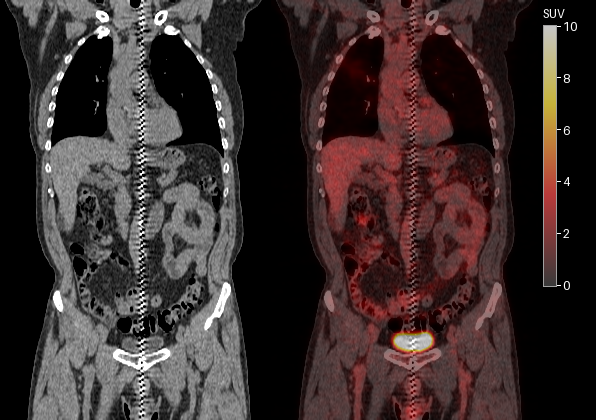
18F-FDG PET/CT, coronal view; left: CT; right: fused PET/CT.
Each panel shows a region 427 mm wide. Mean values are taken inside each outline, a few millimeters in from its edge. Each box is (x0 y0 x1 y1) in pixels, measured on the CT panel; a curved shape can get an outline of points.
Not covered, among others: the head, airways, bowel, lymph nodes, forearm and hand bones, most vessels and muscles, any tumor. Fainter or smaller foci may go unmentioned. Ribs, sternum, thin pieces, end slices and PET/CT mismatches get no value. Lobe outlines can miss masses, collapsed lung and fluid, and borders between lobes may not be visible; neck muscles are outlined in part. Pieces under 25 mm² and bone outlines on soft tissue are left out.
The plane lies in the middle of the trunk.
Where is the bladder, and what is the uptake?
At (144 336 162 351) and (122 337 138 351); peak above the display maximum of SUV 10.
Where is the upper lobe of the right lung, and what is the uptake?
At (57 37 111 93); mean SUV 0.6, well below the liver.
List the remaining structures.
Right external iliac or femoral vein: (99 328 107 342)
Left gluteus minimus: (224 300 228 308)
Aorta: (111 47 141 111) and (129 208 141 260); mean SUV 1.8, below the liver
Right lobe of the thyroid: (123 0 135 21)
Lower lobe of the right lung: (79 131 103 136)
Right external iliac artery: (96 322 102 331)
Left pubis: (141 349 168 368); mean SUV 1.4
Lower lobe of the left lung: (169 109 222 155); mean SUV 0.2, well below the liver
Heart muscle: outline 159,105 166,105 177,112 182,126 182,134 166,143 151,143 145,140 143,135 153,139 161,139 174,134 174,124 169,114 165,111 155,110 155,107; mean SUV 1.3, below the liver
Right iliopsoas muscle: (64 306 96 366); mean SUV 0.9
Pancreas: (112 180 129 213) and (158 171 176 186); mean SUV 1.6, below the liver
Portal or splenic vein: (103 165 124 183) and (156 176 161 181); mean SUV 2.3, similar to the liver
Left iliopsoas muscle: (186 292 218 368); mean SUV 0.8
Left ribs: (165 26 178 35) and (185 39 189 48) and (196 56 202 63) and (206 69 211 78) and (212 84 215 93) and (216 101 220 110) and (218 118 224 128) and (221 139 226 147) and (223 163 228 171) and (223 187 227 196)
Left atrium: (142 111 151 128)
Left clavicle: (155 11 166 25); mean SUV 0.8
Right clavicle: (96 11 107 21); mean SUV 0.8
Pulmonary artery: (128 71 147 89); mean SUV 2.0, similar to the liver
Middle lobe of the right lung: (52 92 105 141); mean SUV 0.4, well below the liver
Right iliac bone: (53 291 61 310)
Right ribs: (93 26 108 38) and (78 39 84 44) and (65 54 70 63) and (57 71 62 80) and (52 88 56 95) and (49 103 54 110) and (47 118 52 126) and (45 141 49 149) and (45 163 50 171)
Liver: (50 137 129 230); mean SUV 2.2
Left lobe of the thyroid: (136 0 149 20)
Left external iliac or femoral vein: (175 330 182 346)
Right atrium: (104 101 136 136); mean SUV 1.4, below the liver
IVC: (113 135 132 156); mean SUV 1.6, below the liver
Left ventricle: (144 111 173 138); mean SUV 1.8, below the liver
Stomach with its contents: (147 146 185 168); mean SUV 1.4, below the liver
Right pubis: (113 349 140 368); mean SUV 1.5
Left iliac bone: outline 223,283 228,283 229,293 220,316 213,316 205,329 205,322 218,305; mean SUV 1.2
Upper lobe of the left lung: (150 36 215 128); mean SUV 0.4, well below the liver
Gallbladder: (82 172 97 183); mean SUV 1.2, below the liver
Left external iliac artery: (178 324 184 331)
Increased uptake in or close to the bladder lies at (121 332 161 351); peak above the display maximum of SUV 10.